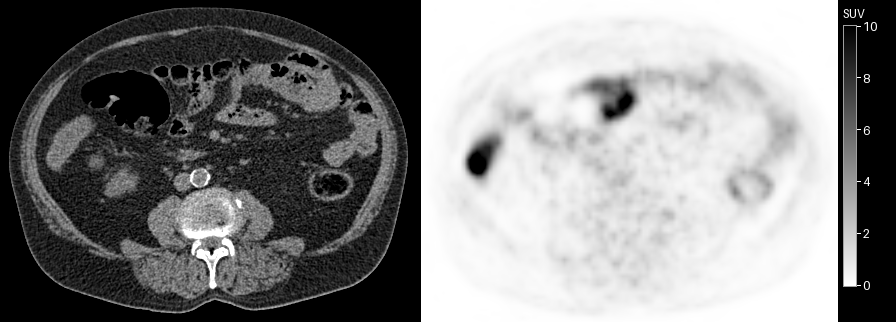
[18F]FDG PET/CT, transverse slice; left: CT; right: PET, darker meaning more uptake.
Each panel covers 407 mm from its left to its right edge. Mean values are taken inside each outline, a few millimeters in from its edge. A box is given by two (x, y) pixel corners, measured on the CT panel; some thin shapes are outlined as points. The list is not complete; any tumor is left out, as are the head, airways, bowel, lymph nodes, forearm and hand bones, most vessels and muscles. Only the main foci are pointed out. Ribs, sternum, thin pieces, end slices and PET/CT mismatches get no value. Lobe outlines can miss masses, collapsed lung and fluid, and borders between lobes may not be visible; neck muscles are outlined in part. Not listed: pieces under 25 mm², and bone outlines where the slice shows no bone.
Abdominal level.
On this slice:
- Right kidney: (106, 170)-(134, 196)
- Aorta: (191, 167)-(210, 186); mean SUV 2.4
- IVC: (174, 172)-(190, 189); mean SUV 1.5
- Left paraspinal muscles: (220, 249)-(284, 293); mean SUV 0.8
- Right paraspinal muscles: (138, 257)-(207, 294); mean SUV 1.0
- Left psoas muscle: (240, 192)-(271, 237); mean SUV 1.2
- Right psoas muscle: (151, 197)-(177, 243); mean SUV 1.2
- Vertebrae (parts of two levels): (185, 230)-(225, 237) and (222, 238)-(234, 254) and (191, 241)-(199, 254) and outline (220, 247) (227, 249) (227, 254) (220, 257) (214, 264) (214, 286) (211, 286) (209, 283) (211, 272) (208, 264) (201, 257) (197, 257) (197, 250) (207, 250) (213, 255) (214, 250)
Further areas of uptake in the abdomen or pelvis: (164, 78)-(215, 122) and (45, 135)-(79, 178); highest among them: peak above the display maximum of SUV 10.